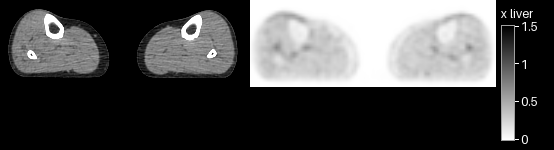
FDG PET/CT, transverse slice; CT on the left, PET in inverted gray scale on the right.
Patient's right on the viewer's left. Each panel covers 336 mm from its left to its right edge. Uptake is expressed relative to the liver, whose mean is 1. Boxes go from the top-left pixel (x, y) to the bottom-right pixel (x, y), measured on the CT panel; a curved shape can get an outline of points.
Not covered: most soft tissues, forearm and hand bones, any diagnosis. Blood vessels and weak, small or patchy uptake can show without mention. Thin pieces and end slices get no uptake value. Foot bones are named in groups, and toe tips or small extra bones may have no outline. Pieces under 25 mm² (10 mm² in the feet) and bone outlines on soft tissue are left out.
Lower legs.
Outlined structures:
- Left fibula: (207, 49) to (216, 57)
- Right fibula: (28, 50) to (36, 59)
- Left tibia: (181, 15) to (201, 40); mean uptake 0.2 times the liver's
- Right tibia: (44, 14) to (63, 39); mean uptake 0.2 times the liver's